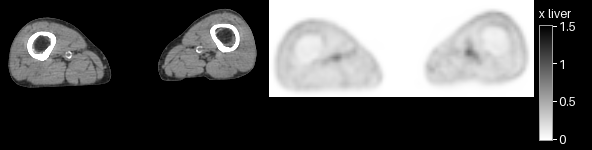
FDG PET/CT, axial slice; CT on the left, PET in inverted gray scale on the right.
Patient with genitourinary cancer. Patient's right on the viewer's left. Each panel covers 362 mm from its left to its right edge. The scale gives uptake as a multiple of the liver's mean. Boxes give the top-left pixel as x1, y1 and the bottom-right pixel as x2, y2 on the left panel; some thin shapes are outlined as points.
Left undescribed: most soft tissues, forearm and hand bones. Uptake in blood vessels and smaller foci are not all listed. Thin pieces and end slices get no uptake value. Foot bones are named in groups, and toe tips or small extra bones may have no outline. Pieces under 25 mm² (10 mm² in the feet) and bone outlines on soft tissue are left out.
Thigh level.
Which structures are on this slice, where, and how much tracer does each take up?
[{"structure": "left femur", "location": "x1=210 y1=23 x2=239 y2=52", "uptake": "about 0.1 x liver"}, {"structure": "right femur", "location": "x1=27 y1=31 x2=55 y2=60", "uptake": "about 0.1 x liver"}]